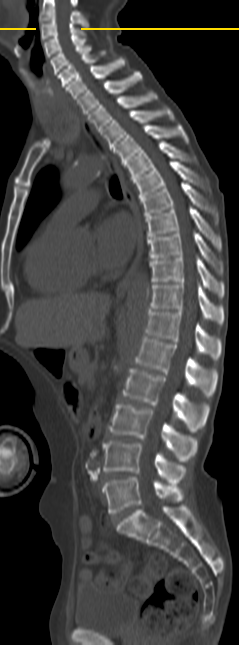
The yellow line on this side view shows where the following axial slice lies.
Level: C3.
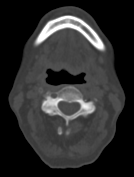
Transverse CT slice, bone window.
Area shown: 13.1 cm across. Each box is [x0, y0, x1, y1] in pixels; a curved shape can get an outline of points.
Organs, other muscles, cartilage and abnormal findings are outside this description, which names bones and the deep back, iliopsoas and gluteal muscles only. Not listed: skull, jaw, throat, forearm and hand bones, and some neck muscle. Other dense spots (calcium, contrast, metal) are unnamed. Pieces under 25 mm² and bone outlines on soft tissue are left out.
| Structure | Location |
|---|---|
| C3 vertebra | [42, 86, 96, 125] |